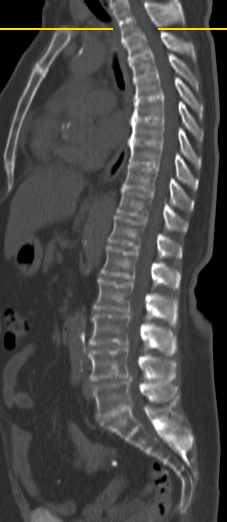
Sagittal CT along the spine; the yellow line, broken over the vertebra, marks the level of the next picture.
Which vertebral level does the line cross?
The slice is at T3.
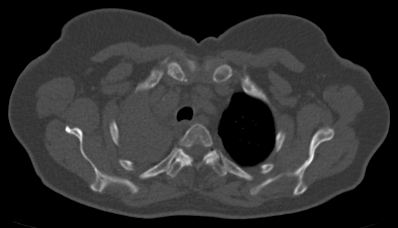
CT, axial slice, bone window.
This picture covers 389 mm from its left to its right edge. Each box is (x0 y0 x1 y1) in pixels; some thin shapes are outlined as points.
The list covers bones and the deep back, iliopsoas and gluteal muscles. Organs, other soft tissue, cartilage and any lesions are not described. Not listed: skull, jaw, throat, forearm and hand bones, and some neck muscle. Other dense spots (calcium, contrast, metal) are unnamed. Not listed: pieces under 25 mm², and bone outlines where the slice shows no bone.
The T3 vertebra is at (180 124 211 146) and (206 155 216 163) and (197 160 203 168). Part of T4 at (167 150 191 176) and (212 163 225 176) and (203 152 214 159). Left 1st rib: (243 77 268 103). The left 2nd rib is at (275 132 283 151). The left 3rd rib is at (261 164 273 173). The left 4th rib is at (218 153 252 179). Right 1st rib at (135 70 160 91). Right 2nd rib: (110 123 117 145). Right 3rd rib at (120 160 133 169). Right 4th rib at outline 175,146 175,155 164,171 154,176 138,177 163,161. Sternum at (177 55 198 72) and (203 60 218 72). The left clavicle is at (211 63 232 81). The right clavicle is at (166 60 187 80). Left scapula at outline 326,125 333,130 333,136 316,148 313,160 304,172 308,177 302,177 306,186 302,192 293,193 296,183 293,176 255,191 267,179 295,169 307,157 312,136. Right scapula at outline 66,126 78,127 82,131 83,150 99,170 129,179 136,190 117,183 101,191 94,190 91,187 94,171 83,157 78,139 66,132. Left deep back muscles: (200 169 226 191). The right deep back muscles are at (164 169 193 189).